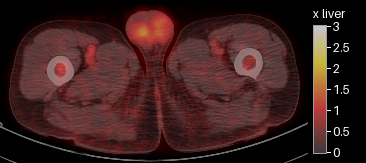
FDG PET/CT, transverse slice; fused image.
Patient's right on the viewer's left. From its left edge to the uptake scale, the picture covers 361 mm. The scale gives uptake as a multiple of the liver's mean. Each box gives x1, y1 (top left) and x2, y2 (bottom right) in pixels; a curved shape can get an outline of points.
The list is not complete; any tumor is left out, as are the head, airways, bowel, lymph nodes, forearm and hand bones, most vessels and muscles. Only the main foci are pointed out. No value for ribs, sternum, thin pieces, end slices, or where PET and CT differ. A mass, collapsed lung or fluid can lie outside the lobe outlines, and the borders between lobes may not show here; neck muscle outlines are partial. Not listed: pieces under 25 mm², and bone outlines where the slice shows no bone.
Upper thighs.
Left gluteus maximus, x1=209 y1=91 x2=266 y2=128, mean uptake 0.3 times the liver's. Right gluteus maximus, x1=48 y1=103 x2=122 y2=134, mean uptake 0.4 times the liver's. The left femur is at x1=234 y1=48 x2=262 y2=77, mean uptake 0.5 times the liver's. The right femur is at x1=47 y1=56 x2=73 y2=85, mean uptake 0.6 times the liver's.